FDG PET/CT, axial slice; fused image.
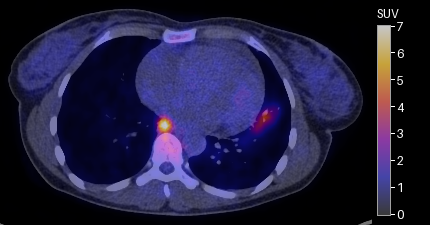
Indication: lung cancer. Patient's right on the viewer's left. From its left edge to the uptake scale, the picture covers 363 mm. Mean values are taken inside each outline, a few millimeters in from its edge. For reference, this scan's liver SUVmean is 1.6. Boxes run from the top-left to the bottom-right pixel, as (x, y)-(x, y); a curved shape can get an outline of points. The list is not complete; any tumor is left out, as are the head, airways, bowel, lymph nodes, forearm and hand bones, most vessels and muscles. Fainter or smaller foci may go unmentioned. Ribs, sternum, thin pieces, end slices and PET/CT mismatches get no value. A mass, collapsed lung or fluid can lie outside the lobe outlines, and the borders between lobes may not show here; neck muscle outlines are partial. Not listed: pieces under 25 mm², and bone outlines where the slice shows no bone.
Chest.
[{"structure": "lower lobe of the left lung", "location": "(189, 123)-(290, 187)", "uptake": "mean SUV 0.7, below the liver"}, {"structure": "lower lobe of the right lung", "location": "(58, 85)-(157, 182)", "uptake": "mean SUV 0.5, well below the liver"}, {"structure": "middle lobe of the right lung", "location": "(69, 37)-(159, 102)", "uptake": "mean SUV 0.5, well below the liver"}, {"structure": "upper lobe of the left lung", "location": "(258, 53)-(289, 129)"}, {"structure": "heart muscle", "location": "outline (237, 60) (253, 66) (262, 82) (263, 93) (253, 119) (239, 129) (229, 129) (221, 119) (242, 114) (254, 96) (250, 74) (238, 69) (213, 81) (194, 83) (215, 66)", "uptake": "mean SUV 1.2, below the liver"}, {"structure": "left atrium", "location": "(164, 97)-(220, 125)", "uptake": "mean SUV 1.0, below the liver"}, {"structure": "right atrium", "location": "(137, 54)-(186, 105)", "uptake": "mean SUV 1.0, below the liver"}, {"structure": "left ventricle", "location": "(194, 70)-(253, 118)", "uptake": "mean SUV 1.2, below the liver"}, {"structure": "right ventricle", "location": "(166, 45)-(240, 85)", "uptake": "mean SUV 1.1, below the liver"}, {"structure": "aorta", "location": "(183, 133)-(206, 155)", "uptake": "mean SUV 1.3, below the liver"}, {"structure": "left paraspinal muscles", "location": "(170, 182)-(213, 206)", "uptake": "mean SUV 0.6"}, {"structure": "right paraspinal muscles", "location": "(123, 180)-(163, 204)", "uptake": "mean SUV 0.8"}, {"structure": "sternum", "location": "(163, 30)-(194, 42)"}, {"structure": "vertebrae (parts of two levels)", "location": "(136, 133)-(195, 187) and (164, 185)-(167, 195)", "uptake": "mean SUV 2.4"}, {"structure": "right ribs", "location": "(93, 31)-(111, 47) and (58, 76)-(69, 96) and (50, 117)-(56, 135) and (55, 146)-(65, 164) and (70, 174)-(85, 189) and (105, 179)-(128, 190)"}, {"structure": "left ribs", "location": "(247, 37)-(268, 55) and (284, 80)-(294, 107) and (289, 130)-(296, 147) and (275, 156)-(285, 173) and (250, 176)-(271, 193) and (204, 185)-(233, 196)"}]
There is a focus of increased uptake in the chest, near the midline, next to the lower lobe of the right lung and the spine (peak above the display maximum of SUV 7), at (156, 118)-(173, 135). A focus of increased uptake lies in the left lung field, in or next to the upper lobe of the left lung, at (253, 110)-(272, 131); SUV up to 4.5 here.